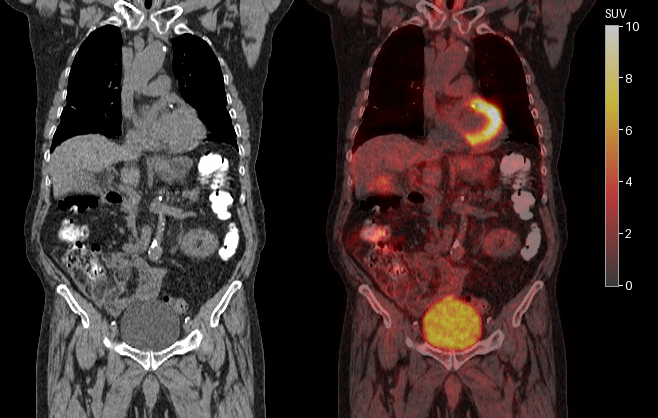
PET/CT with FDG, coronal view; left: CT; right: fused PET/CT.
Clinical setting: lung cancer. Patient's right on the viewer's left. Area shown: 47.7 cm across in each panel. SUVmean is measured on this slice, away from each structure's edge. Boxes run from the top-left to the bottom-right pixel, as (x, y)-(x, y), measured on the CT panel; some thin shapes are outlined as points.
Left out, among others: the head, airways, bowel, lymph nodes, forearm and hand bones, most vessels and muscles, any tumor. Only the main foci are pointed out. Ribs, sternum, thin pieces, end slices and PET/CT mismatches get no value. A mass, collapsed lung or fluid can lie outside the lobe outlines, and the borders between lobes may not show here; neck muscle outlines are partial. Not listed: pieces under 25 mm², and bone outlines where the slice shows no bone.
The plane lies in the middle of the trunk.
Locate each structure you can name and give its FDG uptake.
Left adrenal gland: (172, 195)-(179, 201). The urinary bladder is at (120, 304)-(180, 350), peak SUV 7.6 in this picture. The gallbladder is at (76, 171)-(99, 192), SUVmean about 1.9 outside the focus, similar to the liver. Left kidney at (181, 229)-(217, 258). Liver, (49, 135)-(139, 196), SUVmean about 1.8. Left lower lobe: (206, 135)-(218, 140) and (229, 141)-(237, 149). The right lower lobe is at outline (79, 131) (89, 132) (87, 134) (75, 134) (74, 136) (65, 138) (60, 143) (56, 143) (51, 149) (51, 144) (53, 143) (53, 141) (62, 139) (67, 135) (72, 135) (73, 133) (78, 133). Right middle lobe (53, 101)-(120, 140): SUVmean about 0.5, well below the liver. The left upper lobe is at (172, 34)-(235, 141), SUVmean about 0.5, well below the liver. Right upper lobe, (67, 24)-(120, 102), SUVmean about 0.4, well below the liver. Pancreas, (120, 197)-(137, 213) and (183, 189)-(199, 201), SUVmean about 1.2, below the liver. The stomach is at (154, 156)-(191, 177), SUVmean about 2.2, above the liver. Left thyroid lobe, (151, 0)-(160, 10), overlapped by the focus. The myocardium is at outline (181, 105) (188, 105) (194, 109) (204, 126) (204, 136) (193, 147) (182, 151) (170, 151) (163, 147) (163, 142) (165, 144) (183, 144) (191, 140) (196, 130) (194, 122) (188, 113) (175, 111), SUVmean about 4.7, well above the liver. Left atrium, (138, 103)-(172, 140), SUVmean about 1.9, similar to the liver. The right atrium is at (126, 127)-(151, 145) and (125, 112)-(129, 117), SUVmean about 0.7, well below the liver. The left ventricle is at (163, 112)-(195, 143), SUVmean about 5.5, well above the liver. The aorta is at (133, 43)-(164, 89) and (148, 212)-(165, 260), SUVmean about 1.4, below the liver. Left external iliac artery at (185, 317)-(190, 323). The right external iliac artery is at (111, 321)-(114, 327). The left external iliac or femoral vein is at (183, 322)-(190, 331). Right external iliac or femoral vein: (110, 326)-(116, 338). The inferior vena cava is at (123, 139)-(141, 153), SUVmean about 1.6, similar to the liver. The portal and splenic vein is at (117, 184)-(139, 200) and (182, 189)-(188, 194) and (106, 167)-(111, 170), SUVmean about 1.5, below the liver. Pulmonary artery (140, 75)-(169, 95): SUVmean about 1.9, similar to the liver. Left gluteus medius: (236, 313)-(242, 323). Left gluteus minimus, (224, 294)-(240, 331), SUVmean about 0.7. Right gluteus minimus: (59, 300)-(71, 325). Left iliopsoas, outline (225, 283) (228, 283) (227, 291) (217, 305) (213, 307) (208, 317) (209, 331) (208, 335) (205, 336) (194, 325) (194, 315) (206, 300) and (206, 345)-(223, 368), SUVmean about 1.0. Right iliopsoas outline (74, 294) (78, 294) (89, 302) (106, 322) (107, 331) (99, 337) (97, 342) (92, 340) (88, 327) (90, 319) (77, 303) and (76, 347)-(94, 368): SUVmean about 1.3. Left acetabulum and pubic bone outline (195, 328) (201, 334) (197, 348) (192, 348) (183, 353) (173, 353) (162, 361) (157, 368) (152, 368) (151, 352) (162, 351) (170, 347) (175, 341) (184, 339): SUVmean about 1.5. The left ilium is at outline (234, 279) (240, 281) (240, 288) (236, 288) (232, 292) (223, 310) (219, 313) (216, 325) (211, 327) (210, 317) (212, 311) (228, 291), SUVmean about 1.4. The right pubic bone is at outline (104, 336) (116, 345) (123, 341) (133, 349) (147, 352) (147, 368) (144, 368) (129, 355) (119, 353) (113, 348) (105, 346) (103, 342), SUVmean about 1.8. The right ilium is at outline (60, 283) (66, 285) (73, 299) (84, 311) (88, 319) (87, 327) (83, 327) (81, 317) (72, 310) (64, 296) (57, 291), SUVmean about 1.8. Left clavicle, (151, 6)-(181, 33), SUVmean about 1.3. Right clavicle, (114, 0)-(143, 27), SUVmean about 1.7. The right ribs are at (101, 17)-(120, 25) and (86, 26)-(94, 35) and (72, 49)-(77, 55) and (65, 67)-(69, 76) and (63, 90)-(66, 98) and (57, 107)-(62, 117) and (49, 126)-(55, 136) and (44, 150)-(48, 160) and (46, 176)-(48, 183). The left ribs are at (175, 24)-(191, 33) and (203, 37)-(210, 44) and (218, 58)-(222, 65) and (223, 75)-(227, 83) and (226, 94)-(230, 104) and (229, 109)-(235, 117) and (234, 126)-(240, 136) and (238, 144)-(243, 155) and (239, 165)-(243, 173) and (241, 193)-(244, 201).
Increased uptake in or close to the urinary bladder lies at (121, 294)-(177, 350); peak SUV 7.6 in this picture.
A focus of increased uptake lies in the gallbladder, at (76, 178)-(84, 183); peak SUV 4.8 in this picture. Focal uptake in the lower neck, right of the midline, next to the right clavicle, at (133, 0)-(139, 6): peak SUV 4.4 in this picture. A focus of increased uptake lies in the left thyroid lobe, at (151, 0)-(159, 8); peak SUV 3.5 in this picture.
There is also increased uptake at (70, 231)-(81, 239) (peak SUV 5.0 in this picture), outside the named organs.